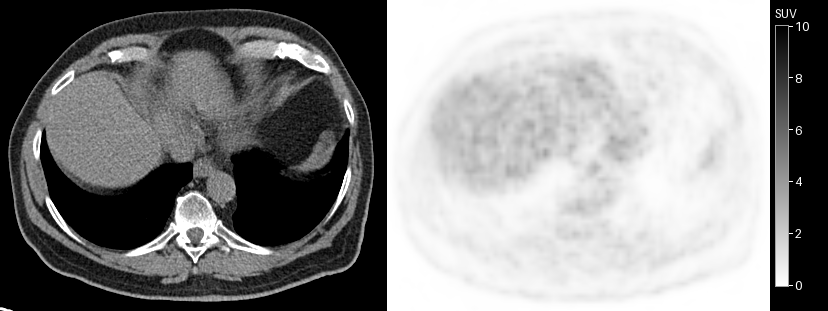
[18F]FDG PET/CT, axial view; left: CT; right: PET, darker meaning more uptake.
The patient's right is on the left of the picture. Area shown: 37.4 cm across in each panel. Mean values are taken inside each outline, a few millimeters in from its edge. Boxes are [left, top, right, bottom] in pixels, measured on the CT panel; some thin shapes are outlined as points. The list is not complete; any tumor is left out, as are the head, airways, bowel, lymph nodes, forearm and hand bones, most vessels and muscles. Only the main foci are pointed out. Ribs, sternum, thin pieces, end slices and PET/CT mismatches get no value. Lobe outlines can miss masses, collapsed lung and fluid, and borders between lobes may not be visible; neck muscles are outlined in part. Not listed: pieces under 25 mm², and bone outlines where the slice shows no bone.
Level of the lung bases and upper abdomen.
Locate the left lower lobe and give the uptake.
At [233, 131, 348, 244]; SUVmean 0.4, well below the liver.
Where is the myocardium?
At [221, 123, 252, 153].
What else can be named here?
Spleen: [302, 131, 329, 168]; SUVmean 1.5, below the liver
Liver: [45, 52, 227, 187]; SUVmean 2.3
Left ribs: [303, 56, 329, 71] and [344, 100, 352, 124] and [325, 169, 349, 221] and outline 217,222 237,237 266,249 267,252 250,252 231,246 216,233
Aorta: [207, 171, 235, 202]; SUVmean 1.4, below the liver
Vertebrae (parts of two levels): [176, 192, 217, 242] and [179, 243, 211, 261]; SUVmean 1.5
Right lower lobe: [41, 140, 191, 248]; SUVmean 0.5, well below the liver
Right ribs: [51, 72, 72, 95] and [35, 131, 40, 159] and [47, 199, 81, 242] and outline 171,224 175,226 176,232 161,247 147,252 132,253 157,239 168,230
Left deep back muscles: [199, 251, 263, 276]; SUVmean 0.9
Right ventricle: [196, 105, 241, 125]
Right atrium: [187, 125, 197, 135]
Inferior vena cava: [168, 137, 194, 162]; SUVmean 1.8, below the liver
Right deep back muscles: [136, 249, 189, 275]; SUVmean 0.8